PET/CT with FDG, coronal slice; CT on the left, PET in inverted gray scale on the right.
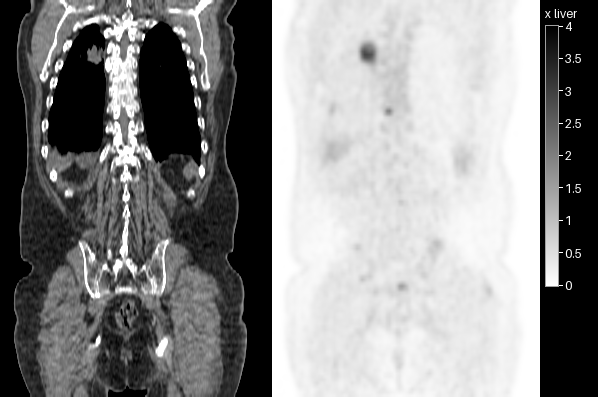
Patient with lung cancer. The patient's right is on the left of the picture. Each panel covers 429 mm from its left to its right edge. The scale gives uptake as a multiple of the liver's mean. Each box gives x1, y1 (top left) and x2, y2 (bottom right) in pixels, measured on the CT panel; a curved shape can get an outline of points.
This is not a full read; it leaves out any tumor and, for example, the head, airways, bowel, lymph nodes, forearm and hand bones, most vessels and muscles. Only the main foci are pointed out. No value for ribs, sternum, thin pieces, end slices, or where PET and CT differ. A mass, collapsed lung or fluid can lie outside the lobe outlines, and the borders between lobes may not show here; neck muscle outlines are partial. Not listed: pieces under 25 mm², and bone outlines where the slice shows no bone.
The plane lies in the back part of the trunk.
On this slice:
Liver: x1=59 y1=163 x2=68 y2=168
Left lower lobe: x1=139 y1=31 x2=199 y2=162; mean uptake 0.2 times the liver's
Right lower lobe: x1=48 y1=59 x2=104 y2=152; mean uptake 0.5 times the liver's
Left upper lobe: x1=153 y1=25 x2=174 y2=37
Right upper lobe: x1=66 y1=25 x2=102 y2=62; mean uptake 0.5 times the liver's
Spleen: x1=183 y1=166 x2=192 y2=177
Left deep back muscles: x1=130 y1=172 x2=167 y2=252 and x1=132 y1=0 x2=149 y2=18; mean uptake 0.4 times the liver's
Right deep back muscles: x1=83 y1=172 x2=121 y2=255 and x1=107 y1=0 x2=124 y2=18; mean uptake 0.4 times the liver's
Left gluteus maximus: x1=161 y1=269 x2=218 y2=396; mean uptake 0.4 times the liver's
Right gluteus maximus: x1=39 y1=266 x2=93 y2=396; mean uptake 0.4 times the liver's
Left gluteus medius: x1=166 y1=244 x2=188 y2=280; mean uptake 0.3 times the liver's
Right gluteus medius: x1=68 y1=247 x2=82 y2=274; mean uptake 0.4 times the liver's
Left ilium: x1=149 y1=241 x2=168 y2=293; mean uptake 0.5 times the liver's
Left ischium: x1=155 y1=338 x2=167 y2=355
Right ilium: x1=79 y1=241 x2=98 y2=296; mean uptake 0.5 times the liver's
Right ischium: x1=90 y1=341 x2=99 y2=346
Sacrum: x1=97 y1=259 x2=121 y2=296 and x1=126 y1=259 x2=153 y2=293 and x1=116 y1=278 x2=136 y2=293; mean uptake 0.5 times the liver's
Left scapula: outline 201,0 213,0 213,2 205,5 202,12 197,16 206,63 207,90 202,87 201,83 201,75 205,71 206,63 204,56 200,52 201,38 196,19 193,15 165,12 168,6 175,6 176,9 181,9 182,13 186,13 187,9 195,9
Right scapula: outline 58,0 63,0 67,6 72,6 73,9 86,9 88,3 96,3 96,5 92,6 91,12 69,12 65,16 58,28 54,49 50,53 47,77 45,80 41,80 42,69 53,46 59,22 65,12 64,6
Vertebrae (parts of 16 levels): x1=127 y1=0 x2=130 y2=5 and x1=122 y1=9 x2=132 y2=21 and x1=108 y1=16 x2=144 y2=30 and x1=114 y1=28 x2=121 y2=40 and x1=128 y1=31 x2=134 y2=40 and x1=113 y1=47 x2=121 y2=62 and x1=125 y1=47 x2=132 y2=62 and x1=112 y1=63 x2=133 y2=77 and x1=112 y1=78 x2=133 y2=90 and x1=111 y1=91 x2=134 y2=105 and x1=113 y1=106 x2=119 y2=118 and x1=126 y1=106 x2=133 y2=115 and x1=113 y1=122 x2=121 y2=143 and x1=129 y1=122 x2=136 y2=137 and x1=110 y1=138 x2=141 y2=165 and x1=111 y1=156 x2=116 y2=171 and x1=134 y1=156 x2=140 y2=168 and x1=121 y1=166 x2=131 y2=180 and x1=122 y1=184 x2=129 y2=199 and x1=123 y1=206 x2=129 y2=218 and x1=122 y1=222 x2=127 y2=240 and x1=119 y1=241 x2=126 y2=255; mean uptake 0.7 times the liver's
Right ribs: outline 95,16 107,16 107,21 90,21 89,24 83,24 82,27 78,27 77,30 73,30 76,22 85,22 86,19 94,19 and x1=106 y1=28 x2=110 y2=33 and x1=63 y1=41 x2=70 y2=52 and x1=108 y1=41 x2=113 y2=52 and x1=106 y1=56 x2=112 y2=68 and x1=55 y1=59 x2=62 y2=71 and x1=51 y1=75 x2=56 y2=90 and x1=110 y1=75 x2=111 y2=80 and x1=46 y1=94 x2=52 y2=108 and x1=108 y1=103 x2=112 y2=112 and x1=42 y1=119 x2=47 y2=130 and x1=106 y1=122 x2=112 y2=130 and x1=100 y1=144 x2=110 y2=162 and x1=42 y1=147 x2=47 y2=155 and x1=50 y1=169 x2=55 y2=180 and x1=65 y1=191 x2=71 y2=196
Left ribs: x1=146 y1=19 x2=156 y2=27 and x1=174 y1=28 x2=184 y2=37 and x1=135 y1=34 x2=143 y2=40 and x1=182 y1=44 x2=189 y2=52 and x1=133 y1=44 x2=138 y2=52 and x1=187 y1=59 x2=193 y2=68 and x1=133 y1=59 x2=136 y2=68 and x1=191 y1=75 x2=196 y2=87 and x1=132 y1=91 x2=136 y2=96 and x1=195 y1=97 x2=200 y2=108 and x1=135 y1=103 x2=138 y2=112 and x1=198 y1=119 x2=203 y2=127 and x1=136 y1=119 x2=143 y2=130 and x1=202 y1=141 x2=206 y2=152 and x1=141 y1=144 x2=150 y2=158 and x1=200 y1=166 x2=203 y2=177 and x1=188 y1=191 x2=194 y2=196
There is a focus of increased uptake in the chest, right of the midline, next to the right upper lobe and the right lower lobe (peak uptake 2.9 times the liver's mean), at x1=88 y1=44 x2=104 y2=62.